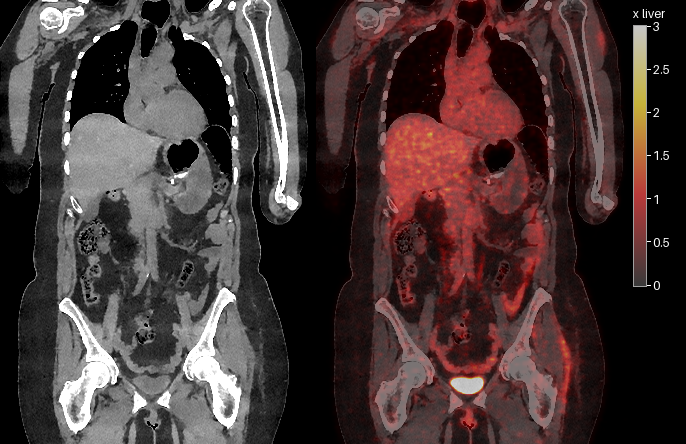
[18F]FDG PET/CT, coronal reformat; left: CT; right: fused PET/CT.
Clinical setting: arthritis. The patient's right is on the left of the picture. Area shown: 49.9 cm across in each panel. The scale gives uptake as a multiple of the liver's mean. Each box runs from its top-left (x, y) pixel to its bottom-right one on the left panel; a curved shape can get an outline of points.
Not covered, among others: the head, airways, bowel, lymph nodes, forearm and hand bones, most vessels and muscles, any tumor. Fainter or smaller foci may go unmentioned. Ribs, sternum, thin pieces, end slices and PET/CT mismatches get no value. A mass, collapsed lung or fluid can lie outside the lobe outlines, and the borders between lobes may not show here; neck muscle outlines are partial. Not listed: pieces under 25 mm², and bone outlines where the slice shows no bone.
The plane lies in the front part of the trunk.
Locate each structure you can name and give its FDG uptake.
Anatomy and uptake:
Urinary bladder: (133, 375) to (169, 393); peak above 3 times the liver's mean, the top of the scale
Gallbladder: (84, 195) to (99, 220); mean uptake 0.9 times the liver's
Liver: (69, 113) to (165, 209); here 1.0 times the whole liver's mean
Right lower lobe: (70, 120) to (75, 127)
Right middle lobe: (69, 81) to (127, 122); mean uptake 0.1 times the liver's
Left upper lobe: (170, 26) to (230, 129); mean uptake 0.1 times the liver's
Right upper lobe: (75, 20) to (136, 85); mean uptake 0.2 times the liver's
Pancreas: (123, 183) to (151, 207) and (164, 184) to (179, 194); mean uptake 0.9 times the liver's
Stomach: (164, 136) to (210, 212); mean uptake 0.3 times the liver's
Myocardium: outline (175, 88) (189, 91) (202, 106) (205, 114) (205, 124) (202, 129) (196, 132) (195, 130) (188, 133) (178, 132) (162, 117) (158, 106) (166, 110) (172, 120) (183, 129) (194, 130) (200, 124) (201, 119) (197, 106) (188, 95) (166, 93); mean uptake 0.7 times the liver's
Right atrium: (123, 90) to (159, 128); mean uptake 0.9 times the liver's
Left ventricle: (159, 94) to (200, 129); mean uptake 0.8 times the liver's
Right ventricle: outline (152, 105) (157, 106) (161, 117) (177, 133) (159, 133) (151, 127) (153, 123) (157, 123) (160, 119); mean uptake 0.8 times the liver's
Aorta: (146, 45) to (172, 70) and (145, 221) to (155, 263) and (139, 76) to (159, 99); mean uptake 0.8 times the liver's
Left common iliac artery: (151, 268) to (158, 280)
Left iliac artery: (173, 325) to (179, 332)
Right iliac artery: (132, 269) to (148, 294) and (115, 329) to (120, 337)
Left iliac vein: (178, 335) to (184, 347)
Right iliac vein: (114, 336) to (121, 350)
Pulmonary artery: (152, 65) to (174, 84); mean uptake 0.9 times the liver's
Left gluteus medius: (225, 303) to (246, 364); mean uptake 0.3 times the liver's
Right gluteus medius: (56, 315) to (70, 380); mean uptake 0.2 times the liver's
Left gluteus minimus: (215, 315) to (231, 365); mean uptake 0.5 times the liver's
Right gluteus minimus: (70, 319) to (81, 368); mean uptake 0.1 times the liver's
Left iliopsoas: (180, 301) to (213, 347); mean uptake 0.2 times the liver's
Right iliopsoas: (82, 296) to (116, 350); mean uptake 0.2 times the liver's
Left ilium and acetabulum: outline (222, 288) (230, 290) (234, 295) (234, 299) (225, 304) (218, 315) (215, 333) (211, 338) (213, 354) (203, 355) (198, 359) (192, 378) (187, 378) (185, 374) (182, 374) (184, 360) (200, 340) (203, 330) (209, 322) (219, 290); mean uptake 0.3 times the liver's
Left pubic bone: (156, 390) to (169, 407); mean uptake 0.4 times the liver's
Right ilium and acetabulum: outline (65, 296) (72, 301) (99, 347) (113, 359) (120, 375) (115, 382) (111, 382) (107, 371) (100, 364) (88, 363) (85, 359) (87, 350) (78, 326) (70, 315) (59, 308) (59, 303); mean uptake 0.3 times the liver's
Right pubic bone: (132, 390) to (146, 412); mean uptake 0.4 times the liver's
Left clavicle: (209, 0) to (220, 10)
Right clavicle: (79, 0) to (88, 3)
Left femur: (194, 356) to (239, 428); mean uptake 0.2 times the liver's
Right femur: (60, 361) to (108, 433); mean uptake 0.2 times the liver's
Left humerus: outline (245, 0) (267, 0) (270, 4) (267, 23) (268, 38) (288, 143) (287, 168) (282, 190) (286, 198) (286, 203) (284, 204) (277, 202) (275, 199) (275, 189) (277, 188) (280, 174) (277, 140) (275, 139) (272, 116) (264, 85) (263, 71) (259, 63) (259, 56) (249, 20) (245, 18) (243, 12); mean uptake 0.1 times the liver's
Right humerus: (39, 4) to (62, 29); mean uptake 0.1 times the liver's
Left scapula: (229, 0) to (235, 8)
Right scapula: (58, 3) to (82, 32) and (45, 0) to (56, 2); mean uptake 0.3 times the liver's
Right ribs: (110, 25) to (119, 30) and (93, 35) to (99, 42) and (78, 51) to (83, 58) and (71, 70) to (76, 78) and (67, 91) to (71, 99) and (65, 111) to (69, 120) and (63, 133) to (69, 144) and (63, 160) to (67, 173) and (70, 196) to (81, 212) and (67, 209) to (70, 215)
Left ribs: (183, 34) to (193, 39) and (202, 41) to (208, 48) and (216, 58) to (221, 65) and (225, 75) to (229, 83) and (228, 95) to (232, 105) and (232, 115) to (236, 124) and (232, 136) to (237, 148) and (234, 168) to (237, 182)